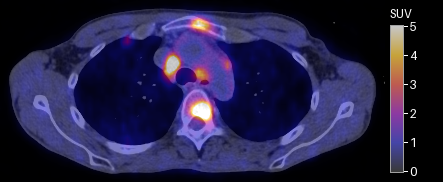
[18F]FDG PET/CT, axial slice; fused image.
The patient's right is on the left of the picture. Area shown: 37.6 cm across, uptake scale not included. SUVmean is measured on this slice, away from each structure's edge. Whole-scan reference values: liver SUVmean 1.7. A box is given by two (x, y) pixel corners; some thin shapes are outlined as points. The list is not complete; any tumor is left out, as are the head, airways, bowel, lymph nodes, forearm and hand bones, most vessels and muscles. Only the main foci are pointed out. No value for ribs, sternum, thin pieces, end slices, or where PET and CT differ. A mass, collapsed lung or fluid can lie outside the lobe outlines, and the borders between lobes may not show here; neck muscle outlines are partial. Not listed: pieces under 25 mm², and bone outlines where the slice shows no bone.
The slice passes through the chest.
[{"structure": "lower lobe of the left lung", "location": "(240, 132)-(274, 139)"}, {"structure": "upper lobe of the left lung", "location": "(215, 42)-(310, 136)", "uptake": "mean SUV 0.5, well below the liver"}, {"structure": "upper lobe of the right lung", "location": "(75, 37)-(182, 144)", "uptake": "mean SUV 0.5, well below the liver"}, {"structure": "aorta", "location": "(175, 36)-(233, 99)", "uptake": "mean SUV 1.1, below the liver"}, {"structure": "left paraspinal muscles", "location": "(205, 139)-(234, 161)", "uptake": "mean SUV 0.5"}, {"structure": "right paraspinal muscles", "location": "(162, 139)-(194, 161)", "uptake": "mean SUV 0.5"}, {"structure": "left scapula", "location": "outline (345, 102) (353, 104) (350, 115) (339, 118) (314, 142) (293, 150) (285, 158) (282, 166) (274, 163) (296, 146) (322, 134) (336, 117) (339, 107)"}, {"structure": "right scapula", "location": "outline (38, 95) (46, 98) (52, 118) (68, 137) (108, 161) (98, 158) (96, 163) (92, 164) (88, 153) (62, 135) (49, 115) (34, 105) (34, 98)"}, {"structure": "sternum", "location": "(162, 16)-(226, 38)"}, {"structure": "vertebra", "location": "(176, 90)-(225, 149)", "uptake": "mean SUV 1.2 away from the focus"}, {"structure": "right ribs", "location": "(91, 45)-(104, 56) and (69, 74)-(77, 88) and (71, 106)-(84, 128) and (108, 143)-(151, 153)"}, {"structure": "left ribs", "location": "(292, 52)-(307, 67) and (311, 92)-(318, 110) and (280, 126)-(302, 144)"}]
A focus of increased uptake lies in the chest, right of the midline, next to the upper lobe of the right lung and the aorta, at (163, 54)-(180, 78); peak above the display maximum of SUV 5. A focus of increased uptake lies in the spine, at (192, 102)-(210, 122); peak above the display maximum of SUV 5. A focus of increased uptake lies in the sternum, at (194, 20)-(206, 27); peak above the display maximum of SUV 5. There is a focus of increased uptake in the chest, near the midline, next to the aorta (SUV up to 4.1 here), at (194, 71)-(205, 81).